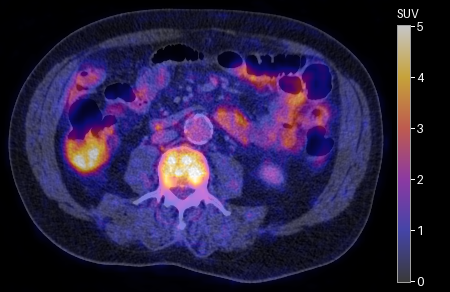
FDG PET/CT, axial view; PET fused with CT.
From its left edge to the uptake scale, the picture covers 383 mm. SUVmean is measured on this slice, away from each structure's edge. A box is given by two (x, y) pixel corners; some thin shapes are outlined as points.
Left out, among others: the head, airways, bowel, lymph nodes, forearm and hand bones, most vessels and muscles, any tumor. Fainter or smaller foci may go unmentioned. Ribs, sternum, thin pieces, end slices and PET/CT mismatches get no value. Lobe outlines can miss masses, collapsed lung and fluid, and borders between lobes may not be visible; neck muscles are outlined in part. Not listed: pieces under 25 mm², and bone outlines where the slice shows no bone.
Abdomen.
| Structure | Location | Uptake |
|---|---|---|
| left kidney | (260, 164)-(282, 183) | - |
| aorta | (184, 114)-(213, 143) | SUVmean about 1.9 |
| inferior vena cava | (152, 129)-(176, 142) | - |
| left deep back muscles | (187, 209)-(248, 253) | SUVmean about 0.8 |
| right deep back muscles | (110, 205)-(174, 247) | SUVmean about 0.7 |
| left psoas | (214, 154)-(242, 197) | SUVmean about 1.0 |
| right psoas | (127, 146)-(156, 190) | SUVmean about 0.9 |
| vertebra | outline (178, 146) (203, 154) (207, 165) (204, 188) (229, 215) (204, 199) (184, 208) (181, 218) (178, 208) (165, 204) (163, 196) (158, 199) (150, 196) (137, 204) (133, 202) (159, 187) (159, 160) (162, 154) | SUVmean about 4.1 |
Further areas of uptake in the abdomen or pelvis: (72, 143)-(101, 169); peak over SUV 5, where the scale ends.